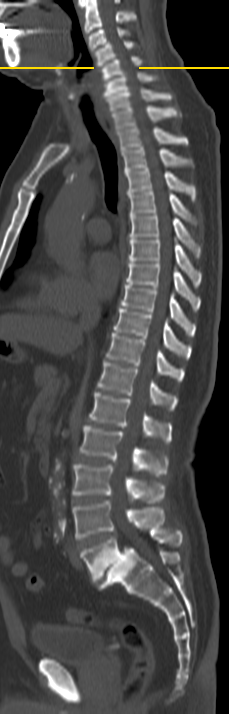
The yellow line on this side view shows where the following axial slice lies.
The line crosses the C5 vertebral body.
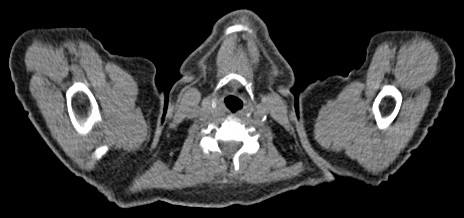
Transverse CT slice, soft-tissue window.
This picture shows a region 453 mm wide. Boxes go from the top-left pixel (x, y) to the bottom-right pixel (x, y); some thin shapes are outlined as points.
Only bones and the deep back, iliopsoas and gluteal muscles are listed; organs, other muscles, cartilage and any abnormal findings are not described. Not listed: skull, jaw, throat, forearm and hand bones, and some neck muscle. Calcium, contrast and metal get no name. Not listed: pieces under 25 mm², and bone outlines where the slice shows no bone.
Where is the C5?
Outline (225, 122) (254, 128) (248, 131) (249, 137) (257, 134) (257, 149) (241, 152) (237, 156) (237, 169) (234, 156) (245, 142) (242, 139) (215, 138) (217, 130) (214, 127) (210, 132) (201, 132) (211, 124) (219, 128) and (201, 137) to (219, 152).
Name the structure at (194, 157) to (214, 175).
Right paraspinal muscles (part).
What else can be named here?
Left humerus: (373, 85) to (401, 129)
Right humerus: (67, 82) to (101, 135)
Part of C6: (206, 137) to (213, 143)
Right scapula: (94, 147) to (106, 159)
Left paraspinal muscles (part): (238, 156) to (254, 175)